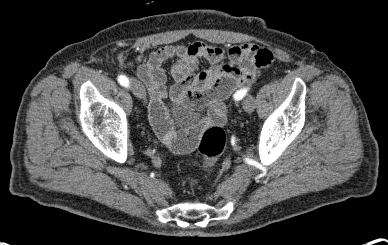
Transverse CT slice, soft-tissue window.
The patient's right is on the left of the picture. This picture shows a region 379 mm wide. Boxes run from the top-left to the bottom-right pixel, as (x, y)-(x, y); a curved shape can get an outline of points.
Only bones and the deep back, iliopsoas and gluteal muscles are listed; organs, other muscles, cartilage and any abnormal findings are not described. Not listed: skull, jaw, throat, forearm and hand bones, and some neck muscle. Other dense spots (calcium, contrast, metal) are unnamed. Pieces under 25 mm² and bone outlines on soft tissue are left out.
Pelvis.
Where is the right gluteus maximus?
Outline (30, 155) (40, 156) (52, 164) (82, 167) (105, 176) (116, 186) (142, 199) (152, 217) (143, 218) (86, 195) (41, 185) (30, 174).
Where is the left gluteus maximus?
Outline (337, 165) (351, 165) (351, 171) (343, 180) (280, 198) (251, 215) (236, 217) (238, 207) (269, 182) (303, 170).
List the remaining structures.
Left iliopsoas muscle: outline (300, 65) (311, 75) (295, 78) (285, 97) (269, 114) (261, 115) (256, 111) (255, 98) (264, 85)
Right gluteus medius: (27, 96)-(77, 164)
Right iliopsoas muscle: outline (81, 67) (102, 73) (123, 90) (125, 108) (109, 100) (91, 81) (76, 80) (73, 72)
Right gluteus minimus: outline (58, 89) (65, 90) (69, 114) (77, 128) (94, 145) (95, 151) (72, 140) (58, 123) (52, 108) (53, 95)
Left gluteus medius: (275, 89)-(359, 172)
Right iliac bone: (79, 81)-(126, 161)
Sacrum: (156, 202)-(232, 226)
Left gluteus minimus: outline (315, 84) (322, 84) (326, 89) (320, 126) (296, 148) (287, 149) (309, 120) (310, 90)
Left iliac bone: (260, 78)-(305, 164)